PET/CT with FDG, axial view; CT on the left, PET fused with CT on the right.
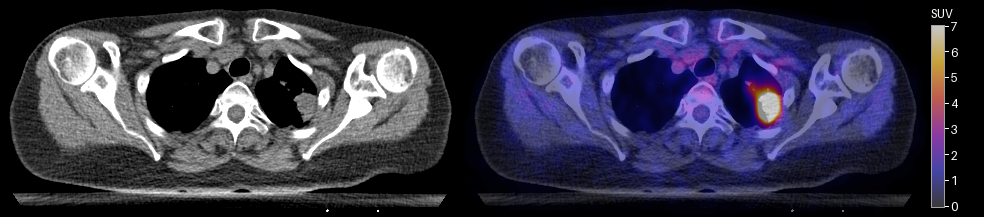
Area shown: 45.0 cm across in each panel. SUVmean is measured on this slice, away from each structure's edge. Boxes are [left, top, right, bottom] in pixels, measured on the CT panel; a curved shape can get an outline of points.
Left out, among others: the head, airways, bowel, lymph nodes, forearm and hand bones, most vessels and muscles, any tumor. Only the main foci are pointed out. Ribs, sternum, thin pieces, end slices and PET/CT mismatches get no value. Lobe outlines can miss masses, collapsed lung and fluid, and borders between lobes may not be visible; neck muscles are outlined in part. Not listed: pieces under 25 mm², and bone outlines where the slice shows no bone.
Thoracic level.
| Structure | Location | Uptake |
|---|---|---|
| left upper lobe | [255, 60, 307, 125] | SUVmean about 0.6 |
| right upper lobe | [148, 57, 230, 131] | SUVmean about 0.6 |
| left deep back muscles | [240, 127, 267, 153] | SUVmean about 1.1 |
| right deep back muscles | [200, 129, 231, 154] | SUVmean about 1.1 |
| left clavicle | [253, 19, 300, 40] | SUVmean about 1.3 |
| right clavicle | [175, 20, 223, 43] | SUVmean about 1.5 |
| left humerus | [376, 48, 418, 92] | SUVmean about 0.5 |
| right humerus | [49, 37, 95, 84] | SUVmean about 0.7 |
| left scapula | outline 361,53 365,54 363,73 375,77 385,97 373,97 370,111 353,119 337,134 321,142 307,158 304,157 343,118 351,98 344,86 345,80 351,64 | SUVmean about 1.0 |
| right scapula | outline 105,42 113,43 118,51 119,80 115,105 120,117 129,130 146,137 158,154 157,158 141,138 124,130 92,91 81,90 96,67 113,68 | SUVmean about 1.2 |
| vertebrae (parts of two levels) | [222, 81, 253, 103] and outline 223,104 231,104 227,107 227,117 232,123 237,124 245,117 245,106 248,106 251,116 265,124 267,131 262,133 253,125 246,125 234,139 234,134 227,126 209,128 212,121 222,116 | SUVmean about 2.0 |
| right ribs | [163, 51, 185, 62] and [138, 77, 148, 93] and [212, 100, 219, 114] and [148, 120, 164, 136] | - |
| left ribs | [288, 55, 311, 74] and [319, 89, 328, 106] and [252, 101, 269, 122] and [292, 129, 314, 137] | - |
There is a focus of increased uptake in the chest, left of the midline, next to the left upper lobe (peak over SUV 7, where the scale ends), at [288, 88, 315, 123].